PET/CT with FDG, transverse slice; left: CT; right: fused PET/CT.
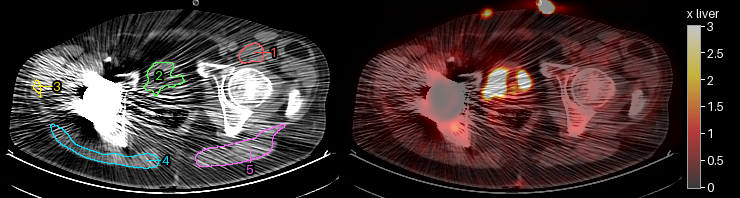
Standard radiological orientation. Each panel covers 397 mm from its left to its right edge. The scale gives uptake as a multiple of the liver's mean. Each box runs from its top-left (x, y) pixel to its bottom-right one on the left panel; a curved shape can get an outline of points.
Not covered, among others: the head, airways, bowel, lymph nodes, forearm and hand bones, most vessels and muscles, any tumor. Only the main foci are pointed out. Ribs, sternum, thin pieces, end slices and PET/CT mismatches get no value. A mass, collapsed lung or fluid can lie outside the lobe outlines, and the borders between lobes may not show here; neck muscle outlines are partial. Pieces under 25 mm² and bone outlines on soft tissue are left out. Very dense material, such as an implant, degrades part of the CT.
Pelvis.
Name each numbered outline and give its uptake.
1: left iliopsoas, mean uptake 0.5 times the liver's
2: urinary bladder, peak over 3 x liver, where the scale ends
3: right gluteus medius
4: right gluteus maximus, mean uptake 0.4 times the liver's
5: left gluteus maximus, mean uptake 0.3 times the liver's
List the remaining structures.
Left external iliac or femoral artery: (228, 42) to (236, 50)
Right external iliac or femoral artery: (103, 55) to (111, 64)
Left external iliac or femoral vein: (219, 47) to (227, 56)
Right external iliac or femoral vein: (112, 59) to (118, 66)
Left acetabulum, superior pubic ramus and ischium: outline (201, 63) (226, 65) (233, 69) (223, 82) (224, 95) (228, 101) (233, 100) (252, 112) (235, 137) (225, 135) (217, 89) (199, 73); mean uptake 0.7 times the liver's
Right hip bone: (83, 70) to (137, 146); mean uptake 0.6 times the liver's
Left femur: (228, 68) to (273, 109) and (287, 89) to (302, 116); mean uptake 0.5 times the liver's
Right femur: (74, 78) to (121, 122); mean uptake 0.2 times the liver's
Increased uptake in or close to the urinary bladder lies at (140, 69) to (164, 99) and (175, 70) to (188, 89); highest among them: peak over 3 x liver, where the scale ends.
There is also increased uptake at (195, 0) to (211, 13) and (140, 10) to (147, 15) (brightest of these: peak over 3 x liver, where the scale ends), outside the named organs.